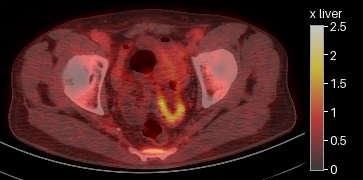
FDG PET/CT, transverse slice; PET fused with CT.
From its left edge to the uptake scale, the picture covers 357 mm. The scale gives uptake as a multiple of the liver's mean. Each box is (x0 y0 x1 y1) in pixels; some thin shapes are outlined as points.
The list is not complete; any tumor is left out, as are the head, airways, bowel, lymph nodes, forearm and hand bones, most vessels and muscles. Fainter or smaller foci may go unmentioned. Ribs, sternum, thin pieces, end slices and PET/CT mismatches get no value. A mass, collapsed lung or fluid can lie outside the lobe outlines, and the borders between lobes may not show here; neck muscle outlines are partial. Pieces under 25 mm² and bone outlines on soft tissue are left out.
The slice passes through the pelvis.
Outlined structures:
- Left external iliac or femoral artery: (194 32 201 41)
- Right external iliac or femoral artery: (91 33 99 41)
- Left external iliac or femoral vein: (187 40 196 54)
- Right external iliac or femoral vein: (99 39 109 52)
- Left gluteus maximus: (182 99 269 156); mean uptake 0.4 times the liver's
- Right gluteus maximus: (32 111 131 160); mean uptake 0.4 times the liver's
- Left gluteus medius: (235 44 275 102); mean uptake 0.4 times the liver's
- Right gluteus medius: (20 62 48 110); mean uptake 0.4 times the liver's
- Left gluteus minimus: outline 246,43 251,43 253,48 248,77 242,90 226,100 237,76; mean uptake 0.4 times the liver's
- Right gluteus minimus: (43 72 70 104); mean uptake 0.5 times the liver's
- Left iliopsoas: (199 26 240 50); mean uptake 0.4 times the liver's
- Right iliopsoas: (58 32 98 53); mean uptake 0.5 times the liver's
- Left ilium and acetabulum: (193 49 236 107); mean uptake 0.6 times the liver's
- Right ilium and acetabulum: (65 55 107 114); mean uptake 0.7 times the liver's
- Coccyx or lowest sacrum: (130 148 175 159)
- Right femur: (61 64 88 90)